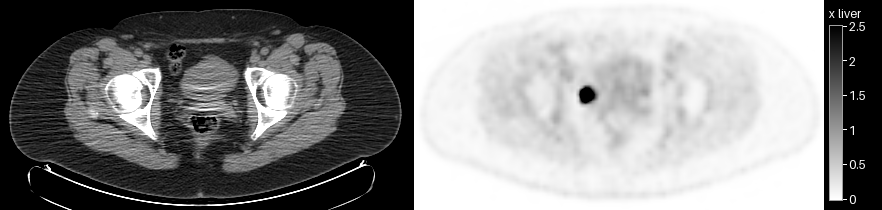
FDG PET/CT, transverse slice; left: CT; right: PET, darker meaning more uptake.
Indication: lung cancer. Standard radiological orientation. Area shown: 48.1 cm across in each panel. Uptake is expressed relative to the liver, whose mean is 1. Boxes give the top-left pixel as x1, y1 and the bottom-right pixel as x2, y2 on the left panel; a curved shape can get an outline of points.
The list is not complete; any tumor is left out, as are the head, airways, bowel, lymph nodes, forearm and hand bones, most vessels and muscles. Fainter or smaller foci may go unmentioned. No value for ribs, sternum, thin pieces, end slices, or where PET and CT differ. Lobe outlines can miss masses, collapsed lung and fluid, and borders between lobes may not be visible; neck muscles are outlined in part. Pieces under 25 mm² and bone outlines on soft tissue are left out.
Pelvis.
Left external iliac or femoral artery: x1=260 y1=48 x2=268 y2=55. Right external iliac or femoral artery at x1=135 y1=49 x2=142 y2=56. Left external iliac or femoral vein at x1=250 y1=54 x2=259 y2=64. Right external iliac or femoral vein at x1=143 y1=54 x2=150 y2=64. Left gluteus maximus, outline 333,99 340,102 341,110 332,129 325,135 257,167 236,172 227,170 225,160 228,156 246,153 276,137, mean uptake 0.3 times the liver's. Right gluteus maximus, outline 72,111 170,155 176,160 175,165 168,168 148,167 86,144 72,130 69,119, mean uptake 0.3 times the liver's. Left gluteus medius: x1=316 y1=64 x2=336 y2=105. Right gluteus medius x1=67 y1=70 x2=89 y2=113: mean uptake 0.4 times the liver's. Left gluteus minimus, x1=301 y1=62 x2=316 y2=104, mean uptake 0.3 times the liver's. Right gluteus minimus at x1=86 y1=86 x2=99 y2=108. Left iliopsoas x1=261 y1=42 x2=297 y2=69: mean uptake 0.3 times the liver's. Right iliopsoas x1=108 y1=46 x2=139 y2=69: mean uptake 0.4 times the liver's. Left hip bone around the acetabulum x1=245 y1=67 x2=286 y2=139: mean uptake 0.5 times the liver's. Right hip bone around the acetabulum x1=121 y1=69 x2=160 y2=138: mean uptake 0.5 times the liver's. Left femur, x1=263 y1=73 x2=297 y2=109, mean uptake 0.2 times the liver's. The right femur is at x1=105 y1=73 x2=142 y2=113, mean uptake 0.3 times the liver's.
Further areas of uptake in the abdomen or pelvis: x1=165 y1=87 x2=180 y2=102; peak above 2.5 times the liver's mean, the top of the scale.